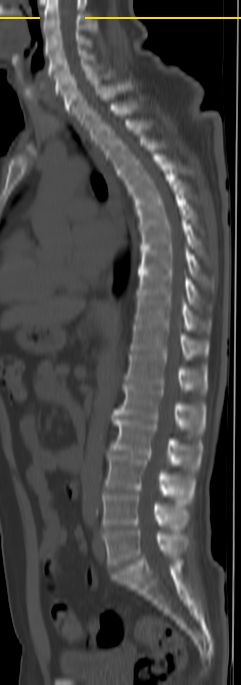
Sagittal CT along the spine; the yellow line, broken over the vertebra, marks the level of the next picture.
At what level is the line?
The slice is at C2.
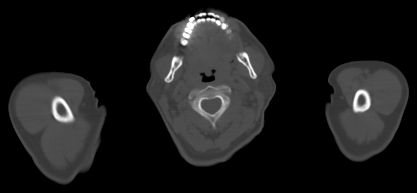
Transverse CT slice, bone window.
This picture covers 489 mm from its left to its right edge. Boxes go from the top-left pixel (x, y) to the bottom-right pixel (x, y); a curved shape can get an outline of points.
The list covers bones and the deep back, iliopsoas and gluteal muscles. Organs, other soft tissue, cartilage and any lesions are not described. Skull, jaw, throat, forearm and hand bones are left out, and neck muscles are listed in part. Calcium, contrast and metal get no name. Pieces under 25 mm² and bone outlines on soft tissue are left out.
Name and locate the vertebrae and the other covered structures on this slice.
| Structure | Location |
|---|---|
| C2 vertebra | (188, 86) to (230, 128) |
| left humerus | (353, 88) to (370, 112) |
| right humerus | (51, 96) to (73, 122) |